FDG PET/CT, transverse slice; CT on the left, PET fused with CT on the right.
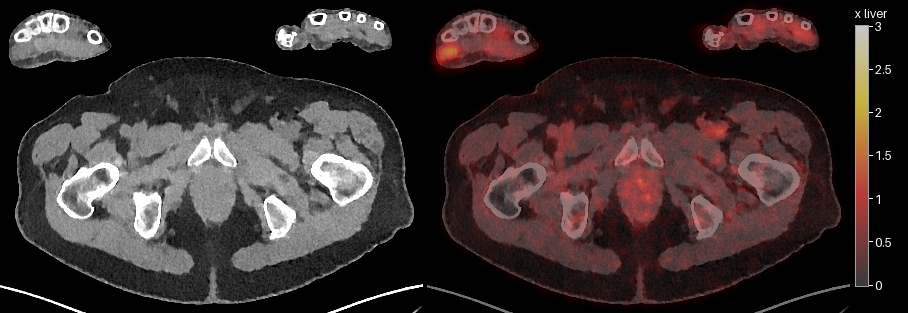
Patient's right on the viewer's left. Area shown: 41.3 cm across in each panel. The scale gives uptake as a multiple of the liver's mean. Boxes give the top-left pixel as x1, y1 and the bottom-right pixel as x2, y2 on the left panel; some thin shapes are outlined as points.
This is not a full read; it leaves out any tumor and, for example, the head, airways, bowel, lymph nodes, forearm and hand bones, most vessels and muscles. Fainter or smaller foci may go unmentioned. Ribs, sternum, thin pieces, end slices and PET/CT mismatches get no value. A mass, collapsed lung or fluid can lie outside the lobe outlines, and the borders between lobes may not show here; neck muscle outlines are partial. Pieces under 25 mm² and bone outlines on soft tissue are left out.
The slice passes through the pelvis.
Right femoral artery at x1=122 y1=125 x2=128 y2=133. The left gluteus maximus is at outline 360,205 365,208 364,221 347,236 332,239 295,258 251,270 242,270 235,262 235,255 242,249 281,242 306,218 322,209, about 0.3 x liver. Right gluteus maximus, x1=54 y1=215 x2=190 y2=271, about 0.3 x liver. Left iliopsoas muscle, x1=306 y1=138 x2=328 y2=156, about 0.3 x liver. Right iliopsoas muscle x1=89 y1=140 x2=114 y2=157: about 0.2 x liver. Left ischium, x1=263 y1=196 x2=295 y2=239, about 0.4 x liver. Left body of the pubic bone, x1=213 y1=137 x2=235 y2=169, about 0.3 x liver. Right ischium x1=134 y1=193 x2=160 y2=239: about 0.4 x liver. Right body of the pubic bone, x1=187 y1=137 x2=211 y2=167, about 0.5 x liver. Left femur x1=312 y1=153 x2=372 y2=204: about 0.2 x liver. Right femur, x1=57 y1=162 x2=119 y2=218, about 0.2 x liver.